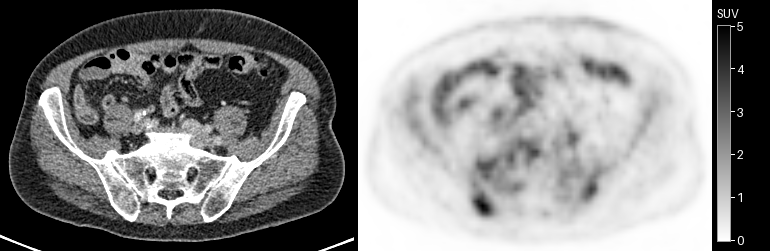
FDG PET/CT, axial slice; CT on the left, PET in inverted gray scale on the right.
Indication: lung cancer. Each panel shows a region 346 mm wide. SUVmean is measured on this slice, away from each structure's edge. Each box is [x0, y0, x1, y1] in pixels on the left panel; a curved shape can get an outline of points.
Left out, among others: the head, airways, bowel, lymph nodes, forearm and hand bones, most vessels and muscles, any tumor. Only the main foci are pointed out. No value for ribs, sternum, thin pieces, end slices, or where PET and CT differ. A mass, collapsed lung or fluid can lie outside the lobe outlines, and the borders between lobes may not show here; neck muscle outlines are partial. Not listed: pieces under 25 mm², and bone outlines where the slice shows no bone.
Pelvic level.
Left iliac artery at [213, 136, 221, 144]. The right iliac artery is at [133, 110, 144, 121]. Left iliac vein, [182, 119, 214, 147], SUVmean 1.4. Right iliac vein: [131, 122, 144, 133]. Left deep back muscles, [175, 205, 198, 224], SUVmean 1.1. Right deep back muscles, [141, 203, 163, 224], SUVmean 0.9. Left gluteus maximus, outline 288,188 297,188 297,192 269,209 238,218 231,216 233,210 245,203, SUVmean 0.5. Right gluteus maximus outline 50,183 58,183 89,196 106,208 110,215 101,216 67,201 53,192: SUVmean 0.5. Left gluteus medius [241, 116, 317, 198]: SUVmean 0.6. The right gluteus medius is at [30, 125, 103, 195], SUVmean 0.6. The left iliopsoas is at [213, 99, 284, 156], SUVmean 0.8. Right iliopsoas, [67, 105, 132, 155], SUVmean 0.9. The left ilium is at outline 293,91 303,94 304,102 295,113 286,139 247,174 229,207 217,218 205,221 202,205 230,169 231,156 237,157 239,162 249,162 272,144, SUVmean 1.8. The right ilium is at outline 51,86 57,86 60,90 64,121 66,122 70,138 77,143 78,147 94,159 103,159 105,154 110,151 107,154 110,166 114,168 115,172 129,185 130,189 137,197 138,210 140,212 132,221 125,218 111,206 110,199 108,198 107,191 105,190 104,183 102,182 98,171 94,169 89,162 68,149 54,133 50,122 45,116 42,106 39,104 42,93, SUVmean 1.6 outside the focus. The sacrum is at [108, 133, 232, 218], SUVmean 2.1.
A focus of increased uptake lies in the right ilium, at [119, 200, 130, 211]; peak above SUV 5, the top of the scale.